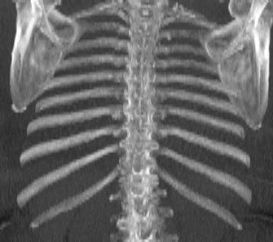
CT, coronal projection of the back half of the rib cage (maximum intensity).
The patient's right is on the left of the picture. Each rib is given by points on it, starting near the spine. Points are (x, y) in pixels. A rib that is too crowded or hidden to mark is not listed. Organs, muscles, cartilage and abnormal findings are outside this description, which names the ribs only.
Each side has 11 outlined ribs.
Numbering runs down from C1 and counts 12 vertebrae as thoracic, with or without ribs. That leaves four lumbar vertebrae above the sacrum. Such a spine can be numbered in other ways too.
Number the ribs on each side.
Right 1st rib: (120, 3)
Right 2nd rib: (118, 12) (75, 15)
Right 3rd rib: (115, 26) (95, 26)
Right 4th rib: (114, 42) (92, 43)
Right 5th rib: (111, 59) (90, 60) (69, 63)
Right 6th rib: (110, 75) (89, 76) (68, 80)
Right 7th rib: (110, 91) (89, 94) (68, 98)
Right 8th rib: (110, 111) (89, 114) (68, 118)
Right 9th rib: (110, 130) (89, 135) (68, 142)
Right 10th rib: (109, 149) (88, 158) (67, 169)
Right 11th rib: (108, 178) (88, 192) (69, 204)
Left 1st rib: (177, 9)
Left 2nd rib: (175, 18) (215, 26)
Left 3rd rib: (173, 33) (193, 35)
Left 4th rib: (171, 49) (192, 49)
Left 5th rib: (169, 62) (190, 63) (210, 69)
Left 6th rib: (168, 77) (189, 79) (210, 84)
Left 7th rib: (168, 93) (189, 96) (210, 102)
Left 8th rib: (168, 110) (189, 114) (210, 121)
Left 9th rib: (168, 130) (189, 136) (210, 145)
Left 10th rib: (167, 152) (188, 162) (208, 171)
Left 11th rib: (167, 177) (188, 193) (210, 205)